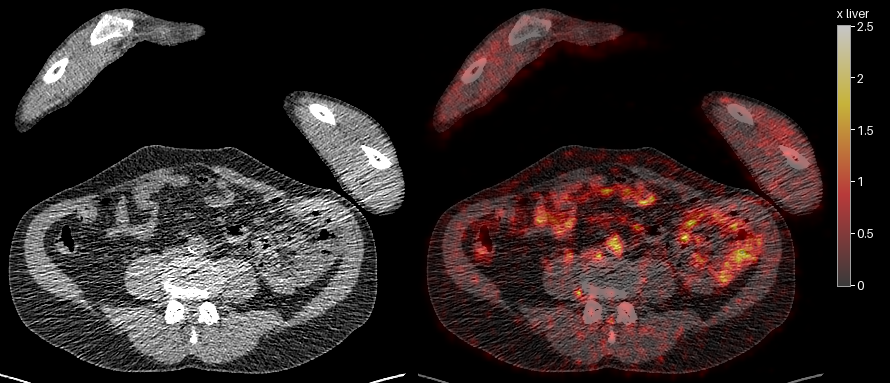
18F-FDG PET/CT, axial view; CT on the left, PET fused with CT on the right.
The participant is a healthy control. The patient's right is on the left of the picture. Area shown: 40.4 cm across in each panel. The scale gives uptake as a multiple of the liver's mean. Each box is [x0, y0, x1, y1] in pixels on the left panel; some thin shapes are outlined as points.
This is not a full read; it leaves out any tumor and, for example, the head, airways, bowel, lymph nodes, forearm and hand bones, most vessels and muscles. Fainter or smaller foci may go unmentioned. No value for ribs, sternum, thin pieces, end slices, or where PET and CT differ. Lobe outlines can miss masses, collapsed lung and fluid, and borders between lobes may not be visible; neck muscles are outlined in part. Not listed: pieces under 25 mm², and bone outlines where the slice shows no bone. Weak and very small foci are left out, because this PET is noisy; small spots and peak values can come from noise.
The slice passes through the abdomen.
On this slice:
- Aorta: [188, 236, 208, 254]; mean uptake 1.4 times the liver's
- Inferior vena cava: [163, 247, 182, 257]
- Left deep back muscles: [201, 317, 255, 361]; mean uptake 0.2 times the liver's
- Right deep back muscles: [130, 316, 187, 361]; mean uptake 0.2 times the liver's
- Left psoas: [222, 259, 255, 301]; mean uptake 0.1 times the liver's
- Right psoas: [127, 254, 163, 298]; mean uptake 0.2 times the liver's
- Vertebrae (parts of two levels): outline 168,279 174,279 171,280 173,285 194,286 209,293 206,298 178,298 181,307 172,313 172,322 167,322 165,310 172,298 164,288 and [201, 302, 218, 322] and [175, 310, 183, 321] and [199, 310, 212, 324] and [192, 331, 195, 341]